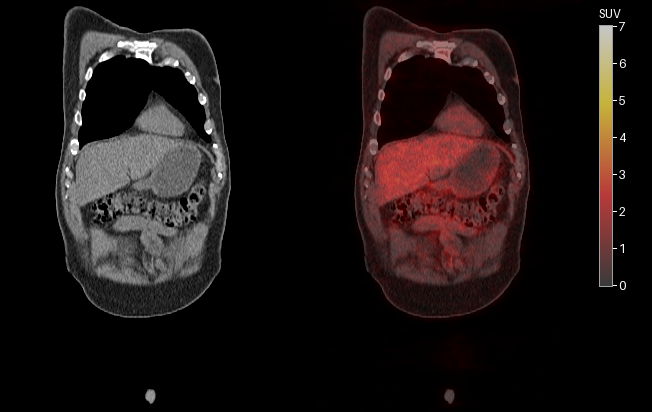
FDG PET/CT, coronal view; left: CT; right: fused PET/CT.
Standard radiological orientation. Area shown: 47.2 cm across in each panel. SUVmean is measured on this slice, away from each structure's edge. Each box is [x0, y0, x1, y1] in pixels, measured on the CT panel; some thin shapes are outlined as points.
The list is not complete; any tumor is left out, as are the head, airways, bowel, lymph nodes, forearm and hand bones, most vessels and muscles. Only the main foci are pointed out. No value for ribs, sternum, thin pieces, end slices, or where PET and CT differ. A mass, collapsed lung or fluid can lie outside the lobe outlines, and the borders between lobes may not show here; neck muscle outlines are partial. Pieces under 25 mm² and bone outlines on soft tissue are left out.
The plane lies in the front part of the trunk.
Outlined structures:
Liver: [75, 135, 181, 205]; SUVmean 2.1
Right middle lobe: [79, 96, 144, 145]; SUVmean 0.2
Left upper lobe: [152, 67, 210, 141]; SUVmean 0.3
Right upper lobe: [85, 56, 151, 96]; SUVmean 0.3
Stomach: [133, 142, 200, 196]; SUVmean 1.0
Right ventricle: [138, 103, 182, 136]; SUVmean 1.3
Sternum: [130, 41, 153, 61]
Right ribs: [98, 52, 106, 61] and [85, 67, 91, 80] and [79, 90, 84, 100] and [74, 112, 81, 124]
Left ribs: [193, 77, 194, 83] and [203, 97, 205, 104]